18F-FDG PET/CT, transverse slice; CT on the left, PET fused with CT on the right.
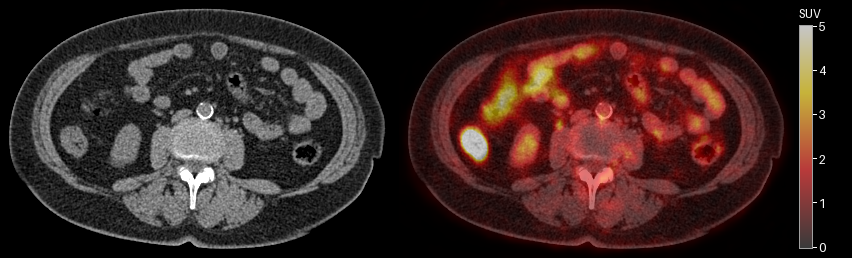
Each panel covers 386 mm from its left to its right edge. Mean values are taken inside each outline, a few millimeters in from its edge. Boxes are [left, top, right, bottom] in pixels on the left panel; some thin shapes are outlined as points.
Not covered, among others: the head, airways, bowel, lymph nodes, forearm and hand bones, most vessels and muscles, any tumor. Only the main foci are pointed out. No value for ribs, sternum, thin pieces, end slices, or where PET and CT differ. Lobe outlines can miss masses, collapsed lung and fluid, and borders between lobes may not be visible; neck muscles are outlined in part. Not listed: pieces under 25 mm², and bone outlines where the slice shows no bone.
Abdominal level.
Anatomy and uptake:
Right kidney: [111, 124, 141, 166]; mean SUV 2.5
Aorta: [196, 102, 213, 116]
IVC: [173, 108, 190, 120]
Left paraspinal muscles: [199, 181, 256, 226]; mean SUV 0.9
Right paraspinal muscles: [126, 181, 187, 221]; mean SUV 0.8
Left psoas muscle: [223, 130, 242, 169]; mean SUV 1.4
Right psoas muscle: [150, 127, 169, 167]; mean SUV 1.2
Vertebrae (parts of two levels): [205, 168, 213, 180] and outline 183,170 190,173 193,179 200,173 206,173 209,177 209,180 202,181 196,188 195,206 193,207 191,207 190,200 190,185 186,180 182,180 180,175
There is also increased uptake at [63, 129, 87, 159], [99, 88, 114, 109] and [131, 71, 146, 87] (highest among them: peak above the display maximum of SUV 5), outside the named organs.